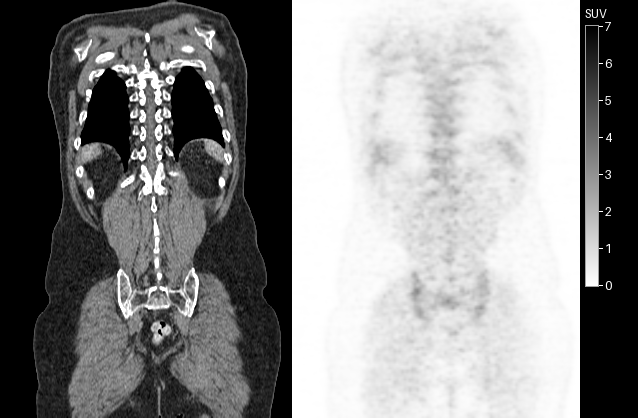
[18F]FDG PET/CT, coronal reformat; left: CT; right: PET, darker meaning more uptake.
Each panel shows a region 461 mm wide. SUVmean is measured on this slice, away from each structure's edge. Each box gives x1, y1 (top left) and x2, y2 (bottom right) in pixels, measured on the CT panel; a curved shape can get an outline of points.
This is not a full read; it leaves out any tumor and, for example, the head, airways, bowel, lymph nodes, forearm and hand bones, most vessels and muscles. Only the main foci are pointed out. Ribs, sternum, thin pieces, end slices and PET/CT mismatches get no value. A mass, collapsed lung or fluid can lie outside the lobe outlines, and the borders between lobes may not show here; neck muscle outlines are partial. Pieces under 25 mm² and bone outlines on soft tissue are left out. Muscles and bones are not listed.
The plane lies in the back part of the trunk.
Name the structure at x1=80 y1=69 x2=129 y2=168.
Right lower lobe, SUVmean 0.4.
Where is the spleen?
At x1=204 y1=139 x2=223 y2=162.
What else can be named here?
Left lower lobe: x1=170 y1=66 x2=224 y2=156; SUVmean 0.4
Liver: x1=80 y1=142 x2=100 y2=162